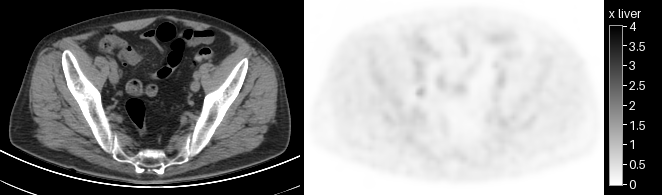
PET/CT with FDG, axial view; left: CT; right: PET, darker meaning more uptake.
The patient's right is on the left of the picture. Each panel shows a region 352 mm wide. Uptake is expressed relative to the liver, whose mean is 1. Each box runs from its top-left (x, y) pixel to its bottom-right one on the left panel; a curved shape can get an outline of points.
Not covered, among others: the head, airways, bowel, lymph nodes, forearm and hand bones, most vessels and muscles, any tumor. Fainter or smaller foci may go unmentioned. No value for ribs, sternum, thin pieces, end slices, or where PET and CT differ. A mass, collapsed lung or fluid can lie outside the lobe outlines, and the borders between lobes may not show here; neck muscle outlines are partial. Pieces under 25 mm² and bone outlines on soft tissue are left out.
Pelvic level.
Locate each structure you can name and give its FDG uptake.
Left external iliac artery: (192, 72) to (196, 79). The right external iliac artery is at (110, 61) to (116, 69). The left external iliac vein is at (190, 80) to (199, 92). Right iliac vein: (109, 70) to (118, 84). Left gluteus maximus, outline (255, 127) (261, 127) (264, 135) (254, 147) (199, 166) (191, 165) (219, 143), mean uptake 0.3 times the liver's. Right gluteus maximus, outline (37, 118) (60, 124) (107, 154) (115, 165) (103, 166) (45, 143) (35, 129), mean uptake 0.3 times the liver's. The left gluteus medius is at (220, 67) to (274, 135), mean uptake 0.3 times the liver's. Right gluteus medius, outline (42, 59) (48, 65) (54, 92) (63, 105) (86, 126) (85, 132) (73, 128) (61, 119) (42, 117) (36, 112) (32, 101) (32, 84) (36, 66), mean uptake 0.4 times the liver's. Left gluteus minimus at outline (254, 63) (263, 66) (247, 96) (228, 114) (228, 107) (242, 88) (248, 70). Right gluteus minimus outline (53, 54) (58, 58) (64, 81) (77, 103) (78, 112) (65, 102) (56, 86) (50, 64) (50, 56): mean uptake 0.4 times the liver's. Left iliopsoas (196, 46) to (247, 91): mean uptake 0.3 times the liver's. Right iliopsoas, (61, 41) to (108, 87), mean uptake 0.4 times the liver's. Left ilium, outline (245, 58) (247, 69) (237, 95) (207, 143) (197, 153) (192, 154) (192, 137) (202, 114) (205, 98) (217, 90), mean uptake 0.5 times the liver's. The right ilium is at outline (64, 51) (71, 53) (82, 74) (99, 94) (111, 135) (110, 145) (103, 148) (98, 143) (68, 87) (62, 64), mean uptake 0.6 times the liver's. Sacrum outline (114, 136) (121, 151) (129, 158) (142, 151) (153, 150) (160, 151) (168, 160) (173, 160) (188, 138) (190, 153) (186, 161) (170, 164) (162, 173) (153, 169) (138, 172) (132, 163) (113, 157): mean uptake 0.5 times the liver's.